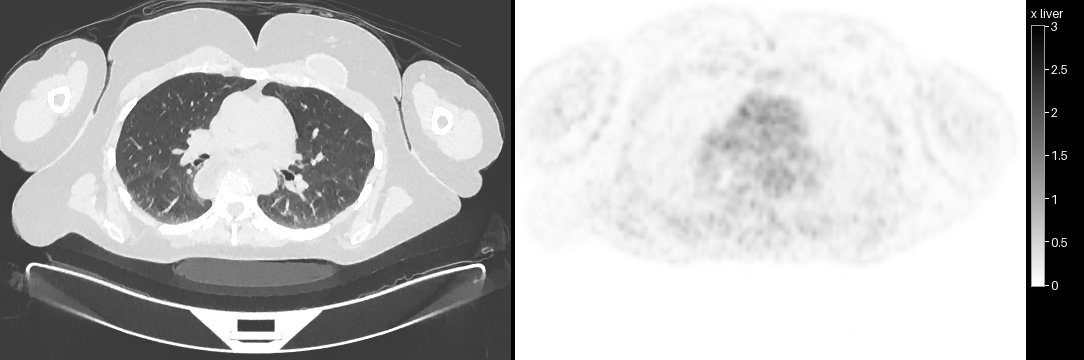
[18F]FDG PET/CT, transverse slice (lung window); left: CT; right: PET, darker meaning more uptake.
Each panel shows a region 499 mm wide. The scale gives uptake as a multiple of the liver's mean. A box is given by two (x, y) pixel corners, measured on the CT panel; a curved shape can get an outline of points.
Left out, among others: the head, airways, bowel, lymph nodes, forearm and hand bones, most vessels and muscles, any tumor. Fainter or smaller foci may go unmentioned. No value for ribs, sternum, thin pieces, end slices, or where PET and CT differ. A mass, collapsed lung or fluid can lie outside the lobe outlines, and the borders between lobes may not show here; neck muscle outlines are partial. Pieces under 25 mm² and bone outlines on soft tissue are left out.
Thoracic level.
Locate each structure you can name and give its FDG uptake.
On this slice:
- Lower lobe of the left lung: (258, 175)-(361, 228) and (285, 171)-(297, 180); about 0.2 x liver
- Lower lobe of the right lung: (123, 157)-(211, 223); about 0.2 x liver
- Middle lobe of the right lung: (115, 128)-(191, 179); about 0.2 x liver
- Upper lobe of the left lung: (262, 82)-(375, 190); about 0.2 x liver
- Upper lobe of the right lung: (116, 72)-(255, 144); about 0.1 x liver
- Left atrium: (251, 149)-(259, 155)
- Aorta: (222, 94)-(252, 127) and (250, 168)-(277, 193); about 0.9 x liver
- Pulmonary artery: outline (261, 98) (274, 98) (282, 104) (279, 128) (252, 134) (239, 145) (220, 146) (210, 151) (197, 148) (204, 141) (220, 141) (234, 133) (248, 132) (257, 122) (257, 104); about 0.9 x liver
- Left paraspinal muscles: (238, 224)-(274, 245); about 0.4 x liver
- Right paraspinal muscles: (197, 223)-(230, 242); about 0.3 x liver
- Left humerus: (431, 106)-(453, 134); about 0.2 x liver
- Right humerus: (47, 86)-(69, 111); about 0.2 x liver
- Left scapula: (353, 226)-(369, 242)
- Right scapula: (106, 223)-(122, 240)
- Sternum: (241, 68)-(268, 79)
- Vertebrae (parts of two levels): outline (229, 175) (240, 175) (248, 183) (251, 189) (248, 210) (260, 220) (264, 230) (253, 227) (244, 217) (238, 219) (244, 210) (240, 200) (230, 200) (226, 205) (231, 219) (222, 217) (211, 227) (202, 228) (204, 221) (221, 207) (219, 188) and (232, 226)-(237, 245)
- Right ribs: (120, 98)-(137, 119) and (107, 147)-(114, 168) and (118, 186)-(131, 208) and outline (217, 197) (217, 209) (197, 228) (176, 233) (163, 232) (158, 228) (161, 224) (184, 224) (199, 218) (209, 210)
- Left ribs: (320, 86)-(331, 92) and (363, 112)-(377, 129) and (375, 149)-(382, 168) and (357, 183)-(371, 206) and outline (253, 197) (260, 210) (279, 226) (294, 230) (314, 229) (331, 223) (331, 226) (311, 239) (280, 236) (267, 229) (252, 210) (250, 202)